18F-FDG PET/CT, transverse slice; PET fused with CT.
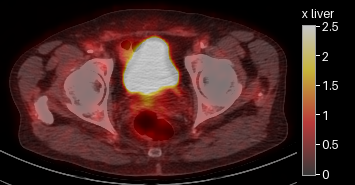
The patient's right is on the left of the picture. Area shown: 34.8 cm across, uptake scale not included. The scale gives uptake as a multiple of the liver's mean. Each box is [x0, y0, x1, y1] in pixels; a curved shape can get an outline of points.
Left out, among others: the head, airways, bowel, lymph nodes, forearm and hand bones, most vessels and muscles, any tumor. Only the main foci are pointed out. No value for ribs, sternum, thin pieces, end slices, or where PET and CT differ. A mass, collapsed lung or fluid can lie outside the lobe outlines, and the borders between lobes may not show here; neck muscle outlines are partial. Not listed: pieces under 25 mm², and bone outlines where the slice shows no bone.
Pelvic level.
Anatomy and uptake:
Urinary bladder: [126, 41, 172, 95]; peak above 2.5 times the liver's mean, the top of the scale
Left external iliac or femoral artery: [200, 40, 207, 47]
Right external iliac or femoral artery: [86, 45, 92, 52]
Left external iliac or femoral vein: [193, 44, 200, 53]
Right external iliac or femoral vein: [93, 48, 100, 56]
Left gluteus maximus: [175, 107, 268, 160]; mean uptake 0.3 times the liver's
Right gluteus maximus: [35, 124, 136, 164]; mean uptake 0.3 times the liver's
Left gluteus medius: [264, 64, 273, 78]
Right gluteus medius: [19, 76, 35, 106]; mean uptake 0.4 times the liver's
Left gluteus minimus: [246, 55, 259, 96]
Left iliopsoas: [206, 36, 239, 57]; mean uptake 0.3 times the liver's
Right iliopsoas: [54, 45, 84, 63]; mean uptake 0.4 times the liver's
Left hip bone around the acetabulum: outline 199,54 213,60 229,60 210,64 202,79 204,83 201,84 207,91 225,95 239,86 240,92 225,110 194,127 198,115 198,96 185,59; mean uptake 0.4 times the liver's
Right hip bone around the acetabulum: [70, 59, 113, 132]; mean uptake 0.5 times the liver's
Coccyx or lowest sacrum: [148, 148, 160, 156]
Left femur: [200, 62, 240, 99]; mean uptake 0.1 times the liver's
Right femur: [61, 69, 103, 108] and [35, 96, 52, 122]; mean uptake 0.2 times the liver's